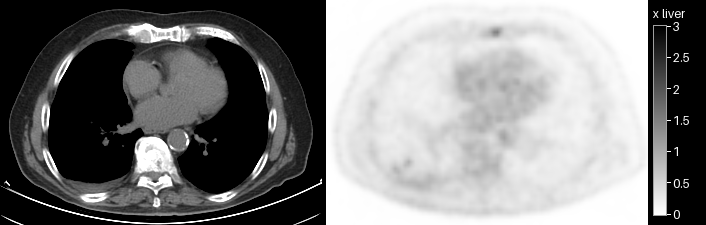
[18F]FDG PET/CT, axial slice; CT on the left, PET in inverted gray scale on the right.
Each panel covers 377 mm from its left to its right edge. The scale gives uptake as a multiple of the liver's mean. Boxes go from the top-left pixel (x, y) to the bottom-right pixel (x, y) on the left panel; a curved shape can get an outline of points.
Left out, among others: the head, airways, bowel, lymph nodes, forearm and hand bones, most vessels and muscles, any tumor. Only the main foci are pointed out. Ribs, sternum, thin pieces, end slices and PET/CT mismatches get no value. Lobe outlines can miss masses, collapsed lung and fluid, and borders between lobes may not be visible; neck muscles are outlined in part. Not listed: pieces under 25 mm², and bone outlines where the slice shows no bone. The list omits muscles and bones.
Thoracic level.
| Structure | Location | Uptake |
|---|---|---|
| lower lobe of the left lung | (178, 124) to (266, 193) | about 0.3 x liver |
| lower lobe of the right lung | (49, 104) to (142, 182) | about 0.4 x liver |
| middle lobe of the right lung | (53, 40) to (133, 109) | about 0.2 x liver |
| upper lobe of the left lung | (204, 39) to (267, 132) | about 0.2 x liver |
| heart muscle | (180, 67) to (227, 114) | - |
| left atrium | (136, 96) to (196, 128) | about 0.8 x liver |
| right atrium | (123, 59) to (159, 97) | about 0.8 x liver |
| left ventricle | (175, 81) to (213, 107) | - |
| right ventricle | (158, 49) to (206, 77) | about 0.7 x liver |
| aorta | (167, 129) to (188, 150) | about 0.8 x liver |